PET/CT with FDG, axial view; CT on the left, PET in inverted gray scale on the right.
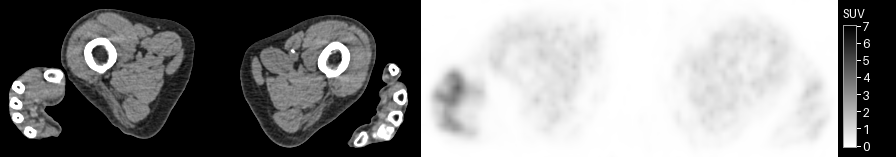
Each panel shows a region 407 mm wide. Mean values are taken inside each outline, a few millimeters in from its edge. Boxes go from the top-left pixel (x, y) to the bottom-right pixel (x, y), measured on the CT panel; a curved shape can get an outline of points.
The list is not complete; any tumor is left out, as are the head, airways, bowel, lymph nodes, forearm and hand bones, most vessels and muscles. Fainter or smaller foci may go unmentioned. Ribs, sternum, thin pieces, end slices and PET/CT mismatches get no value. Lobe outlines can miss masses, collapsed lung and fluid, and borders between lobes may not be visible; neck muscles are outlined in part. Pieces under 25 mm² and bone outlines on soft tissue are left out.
Level of the upper thighs, below the pelvic bones.
The left femur is at (318, 42) to (349, 77), SUVmean 0.5. Right femur, (84, 37) to (116, 72), SUVmean 0.6.